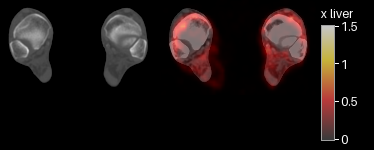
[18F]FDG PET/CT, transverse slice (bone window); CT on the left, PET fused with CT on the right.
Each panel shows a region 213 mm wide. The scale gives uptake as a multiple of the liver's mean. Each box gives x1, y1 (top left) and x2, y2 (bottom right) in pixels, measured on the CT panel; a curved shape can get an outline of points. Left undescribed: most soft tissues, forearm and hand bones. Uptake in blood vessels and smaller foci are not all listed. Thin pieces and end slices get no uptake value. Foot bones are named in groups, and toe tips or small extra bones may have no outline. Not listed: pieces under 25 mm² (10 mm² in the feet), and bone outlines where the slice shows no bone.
Ankle or foot level.
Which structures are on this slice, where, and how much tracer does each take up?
Structures:
- Left fibula: x1=129 y1=38 x2=146 y2=58; mean uptake 0.1 times the liver's
- Right fibula: x1=10 y1=39 x2=29 y2=58; mean uptake 0.3 times the liver's
- Left tibia: x1=104 y1=14 x2=141 y2=43; mean uptake 0.1 times the liver's
- Right tibia: x1=13 y1=13 x2=50 y2=50; mean uptake 0.2 times the liver's
- Left tarsal bones: x1=115 y1=34 x2=137 y2=50